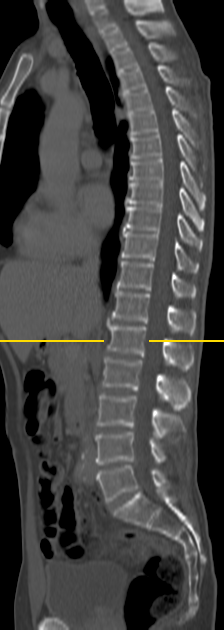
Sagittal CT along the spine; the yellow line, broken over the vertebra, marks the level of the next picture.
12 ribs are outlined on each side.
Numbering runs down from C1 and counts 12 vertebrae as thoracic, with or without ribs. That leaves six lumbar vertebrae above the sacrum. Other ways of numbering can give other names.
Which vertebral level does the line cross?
Level: L2.
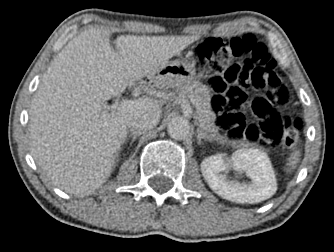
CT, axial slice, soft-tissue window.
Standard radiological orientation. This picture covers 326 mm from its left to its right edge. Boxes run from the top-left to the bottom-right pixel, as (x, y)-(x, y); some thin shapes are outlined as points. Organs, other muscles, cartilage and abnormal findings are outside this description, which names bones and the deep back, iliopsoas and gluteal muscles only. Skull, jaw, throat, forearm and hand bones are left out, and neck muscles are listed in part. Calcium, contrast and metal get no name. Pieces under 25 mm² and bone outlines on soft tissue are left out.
L2 vertebra: (118, 140)-(197, 205). Left 9th rib: (300, 89)-(310, 103). The left 10th rib is at (308, 126)-(314, 139). The left 11th rib is at (297, 169)-(307, 182). Left 12th rib: (258, 204)-(271, 211). Right 9th rib at (30, 76)-(37, 89). Right 10th rib at (21, 110)-(26, 123). The right 11th rib is at (26, 155)-(34, 168). The right 12th rib is at (55, 189)-(68, 197). Left deep back muscles at (164, 198)-(245, 232). Right deep back muscles at (74, 197)-(154, 228). Left psoas: (187, 160)-(200, 186). The right psoas is at (120, 158)-(134, 180).